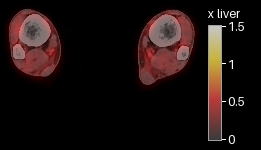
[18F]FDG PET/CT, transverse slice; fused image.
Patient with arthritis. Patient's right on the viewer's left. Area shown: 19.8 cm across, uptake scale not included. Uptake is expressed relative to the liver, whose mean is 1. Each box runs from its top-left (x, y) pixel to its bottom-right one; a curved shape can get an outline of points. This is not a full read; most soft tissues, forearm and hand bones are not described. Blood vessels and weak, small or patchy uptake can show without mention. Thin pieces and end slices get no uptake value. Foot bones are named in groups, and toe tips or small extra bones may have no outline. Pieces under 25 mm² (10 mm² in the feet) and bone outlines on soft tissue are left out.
The slice passes through the lower legs.
[{"structure": "left fibula", "location": "(177, 45) to (188, 60)"}, {"structure": "right fibula", "location": "(13, 44) to (24, 58)"}, {"structure": "left tibia", "location": "(148, 14) to (181, 47)", "uptake": "mean uptake 0.1 times the liver's"}, {"structure": "right tibia", "location": "(19, 13) to (50, 46)", "uptake": "mean uptake 0.1 times the liver's"}]